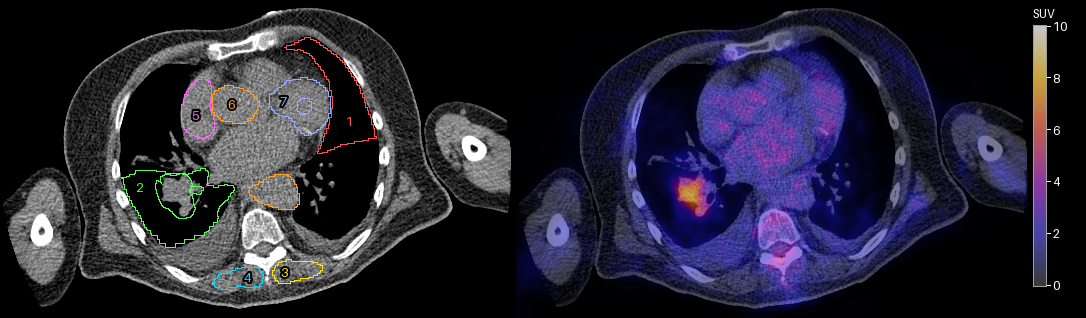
FDG PET/CT, axial view; CT on the left, PET fused with CT on the right.
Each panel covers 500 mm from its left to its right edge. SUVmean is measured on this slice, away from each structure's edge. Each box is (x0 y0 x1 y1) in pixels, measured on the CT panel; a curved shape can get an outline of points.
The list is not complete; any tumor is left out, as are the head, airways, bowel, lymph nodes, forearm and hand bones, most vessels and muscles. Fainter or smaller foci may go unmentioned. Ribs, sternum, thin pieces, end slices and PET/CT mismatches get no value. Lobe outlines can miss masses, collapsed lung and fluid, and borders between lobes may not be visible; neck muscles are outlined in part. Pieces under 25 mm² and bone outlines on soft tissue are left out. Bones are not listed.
Thoracic level.
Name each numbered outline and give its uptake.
1: left upper lobe, SUVmean 0.3
2: right lower lobe, SUVmean 1.1
3: left deep back muscles, SUVmean 1.5
4: right deep back muscles, SUVmean 1.2
5: right atrium, SUVmean 2.3
6: aorta, SUVmean 2.6
7: myocardium, SUVmean 2.4
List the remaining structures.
Left lower lobe: (294 139 377 239); SUVmean 0.8
Right middle lobe: (120 76 202 176); SUVmean 0.9
Right upper lobe: outline 164,65 190,65 194,69 187,75 166,79 152,87 137,107 131,123 121,130 132,94
Left atrium: (214 119 296 178); SUVmean 2.6
Left ventricle: (298 99 310 113) and (283 117 293 124)
Right ventricle: (237 59 288 93); SUVmean 1.2
There is a focus of increased uptake in the right lung field, in or next to the right lower lobe (peak SUV 7.8 in this picture), at (158 176 192 216).